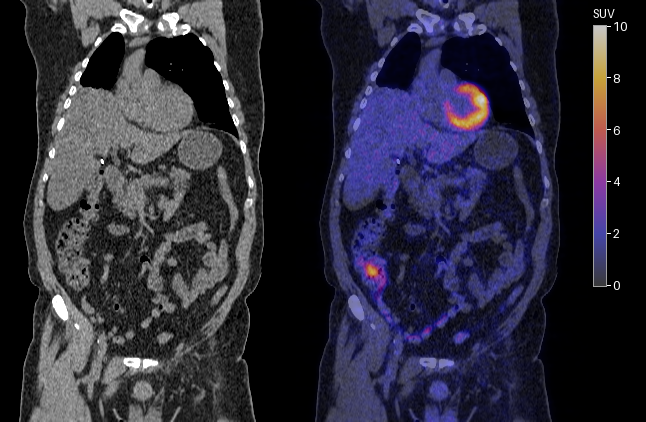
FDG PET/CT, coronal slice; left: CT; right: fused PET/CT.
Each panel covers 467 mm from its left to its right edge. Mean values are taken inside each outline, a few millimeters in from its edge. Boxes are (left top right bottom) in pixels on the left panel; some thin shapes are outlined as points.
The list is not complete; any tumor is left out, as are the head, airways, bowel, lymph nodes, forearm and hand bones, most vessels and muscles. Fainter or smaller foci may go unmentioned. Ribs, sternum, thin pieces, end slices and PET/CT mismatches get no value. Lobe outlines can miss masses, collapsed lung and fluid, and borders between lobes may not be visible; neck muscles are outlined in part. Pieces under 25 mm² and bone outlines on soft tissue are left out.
The plane lies in the middle of the trunk.
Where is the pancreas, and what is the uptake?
At (123 174 161 218) and (169 167 190 187); SUVmean 1.4.
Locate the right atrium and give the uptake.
At (115 79 142 121); SUVmean 1.6.
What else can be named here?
Liver: (46 90 185 211); SUVmean 1.9
Right iliopsoas: (68 308 95 370); SUVmean 1.0
Stomach: (178 131 221 168); SUVmean 0.7
Left clavicle: (162 13 177 27); SUVmean 1.2
Right external iliac or femoral vein: (93 339 107 372)
Aorta: (122 49 150 100); SUVmean 1.5
Left lower lobe: (210 124 236 136)
Right external iliac or femoral artery: (97 334 104 342)
Portal and splenic vein: (156 178 168 185) and (120 143 130 147)
Left ribs: (199 38 205 44) and (213 62 219 70) and (223 81 227 89) and (228 98 232 106) and (232 114 237 125) and (241 141 245 151) and (248 176 252 187) and (246 199 251 203)
Left external iliac or femoral artery: (186 347 188 350)
Left ventricle: (148 92 188 127); SUVmean 5.0
Right middle lobe: (80 77 113 89); SUVmean 0.5
Main pulmonary artery: (143 68 159 87); SUVmean 1.2
Right clavicle: (120 9 143 31); SUVmean 1.4
Sternum: (158 23 163 29)
Right ventricle: (139 107 149 127)
Myocardium: outline 169,84 180,86 190,96 194,105 194,115 191,123 175,132 156,130 151,127 150,118 148,117 148,107 150,107 157,121 167,128 176,128 186,121 189,109 186,99 180,93 170,91 163,97 156,95 161,86 168,86; SUVmean 5.3
Left pubic bone near the pubic tubercle: (143 358 156 367)
Left upper lobe: (146 34 232 123); SUVmean 0.4
Right ilium: (52 294 67 320); SUVmean 1.3
Right upper lobe: (81 32 123 78); SUVmean 0.4
Right ribs: (111 24 125 33) and (95 38 100 46) and (82 58 88 67) and (75 71 80 80) and (70 86 74 95) and (64 99 69 108) and (57 118 63 130) and (49 148 53 157) and (43 173 46 179)
Right pubic bone near the pubic tubercle: (123 358 139 367); SUVmean 1.1
There is increased uptake outside the named organs at (68 263 84 277) and (130 328 132 331) (brightest of these: peak SUV 8.0 in this picture).